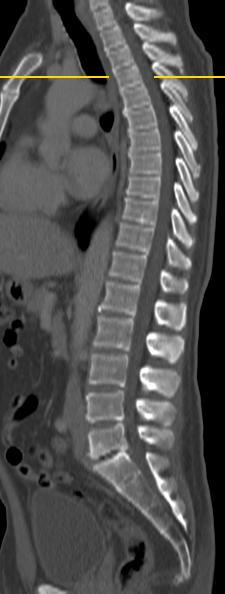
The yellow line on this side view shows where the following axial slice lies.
The line runs through the body of T4.
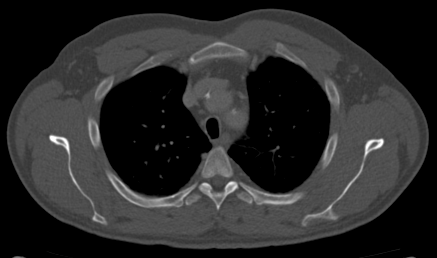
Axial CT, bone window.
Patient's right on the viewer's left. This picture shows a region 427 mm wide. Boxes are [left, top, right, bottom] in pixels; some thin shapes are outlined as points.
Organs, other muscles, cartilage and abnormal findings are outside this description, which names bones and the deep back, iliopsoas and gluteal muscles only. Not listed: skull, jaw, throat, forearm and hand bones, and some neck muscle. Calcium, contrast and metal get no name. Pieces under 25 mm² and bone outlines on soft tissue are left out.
Structures:
- T4 vertebra: [201, 147, 231, 177] and outline 234,184 237,185 236,189 223,198 219,207 198,187 202,185 210,188 211,191 223,191 224,188
- Part of T5: [238, 193, 251, 203] and [186, 195, 197, 204] and [201, 182, 211, 187] and [224, 181, 234, 187]
- Left 2nd rib: [275, 44, 307, 67]
- Left 3rd rib: [326, 81, 339, 109]
- Left 4th rib: [323, 134, 336, 167]
- Left 5th rib: outline 238,181 272,195 302,195 291,203 257,203
- Right 2nd rib: [131, 56, 155, 75]
- Right 3rd rib: [95, 78, 113, 100]
- Right 4th rib: [89, 119, 99, 149]
- Right 5th rib: outline 107,173 113,174 135,195 149,199 167,198 195,182 197,185 180,206 140,206 121,195
- Sternum: [190, 41, 244, 63]
- Left scapula: outline 373,138 382,138 383,144 367,155 360,174 333,205 332,211 336,217 314,218 304,224 303,219 307,215 323,211 342,193 361,166 366,142
- Right scapula: outline 52,134 67,139 71,172 105,222 93,219 90,202 69,174 67,153 49,139
- Left deep back muscles: [223, 198, 259, 224]
- Right deep back muscles: [177, 198, 213, 224]